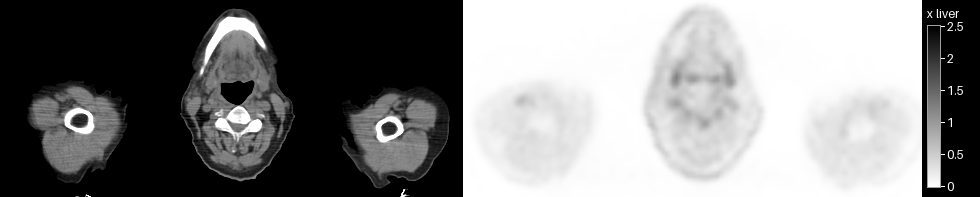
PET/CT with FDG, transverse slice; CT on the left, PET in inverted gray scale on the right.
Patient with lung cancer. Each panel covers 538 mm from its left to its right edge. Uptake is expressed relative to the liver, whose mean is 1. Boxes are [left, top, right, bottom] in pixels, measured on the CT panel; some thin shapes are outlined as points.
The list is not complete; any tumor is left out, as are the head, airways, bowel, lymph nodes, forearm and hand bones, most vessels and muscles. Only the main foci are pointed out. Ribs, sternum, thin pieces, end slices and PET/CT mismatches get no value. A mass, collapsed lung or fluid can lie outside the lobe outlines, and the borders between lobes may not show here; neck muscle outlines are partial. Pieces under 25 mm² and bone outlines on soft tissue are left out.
Level of the middle cervical spine.
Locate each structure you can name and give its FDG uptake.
Outlined structures:
Left humerus: [376, 116, 403, 142]; mean uptake 0.2 times the liver's
Right humerus: [65, 108, 93, 133]; mean uptake 0.2 times the liver's
Cervical vertebrae (parts of two levels): [228, 107, 249, 123] and [216, 111, 222, 115] and [216, 119, 224, 124] and [250, 120, 259, 124] and outline 218,122 226,122 236,133 240,133 249,125 258,123 260,123 260,128 256,131 245,132 236,139 231,133 220,129 216,125; mean uptake 0.6 times the liver's